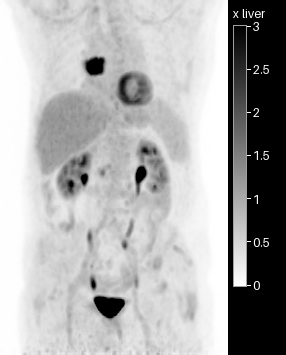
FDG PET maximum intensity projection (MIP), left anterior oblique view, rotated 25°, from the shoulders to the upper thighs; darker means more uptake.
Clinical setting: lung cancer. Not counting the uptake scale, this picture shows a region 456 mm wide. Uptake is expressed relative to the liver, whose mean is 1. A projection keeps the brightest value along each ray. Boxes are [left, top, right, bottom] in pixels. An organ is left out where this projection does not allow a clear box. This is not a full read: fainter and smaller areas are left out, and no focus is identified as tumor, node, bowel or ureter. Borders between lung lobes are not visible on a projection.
Heart [77, 67, 155, 115]: peak uptake 2.9 times the liver's mean. Liver, [35, 89, 129, 183], projected value about 1.1 x the liver's mean. The spleen is at [130, 98, 188, 168], projected value about 0.7 x the liver's mean. Left kidney [132, 137, 170, 198]: peak above 3 times the liver's mean, the top of the scale. Right kidney [56, 147, 96, 200]: peak above 3 times the liver's mean, the top of the scale. Urinary bladder [92, 294, 127, 318]: peak above 3 times the liver's mean, the top of the scale.
Focal uptake in the right lung field, in or next to the right lower lobe, at [82, 57, 106, 77]: peak above 3 times the liver's mean, the top of the scale.
Further areas of uptake project over the abdomen or pelvis at [90, 277, 96, 290]; peak above 3 times the liver's mean, the top of the scale.